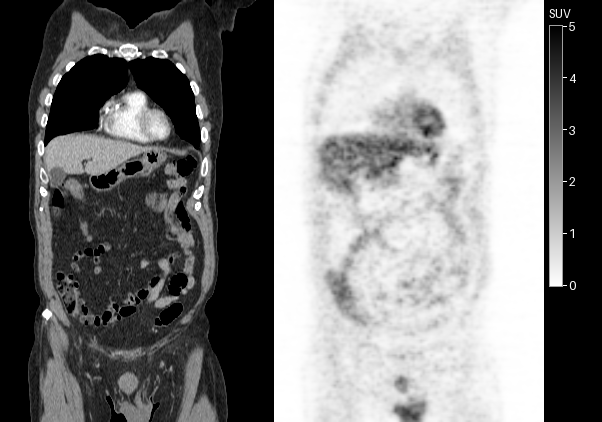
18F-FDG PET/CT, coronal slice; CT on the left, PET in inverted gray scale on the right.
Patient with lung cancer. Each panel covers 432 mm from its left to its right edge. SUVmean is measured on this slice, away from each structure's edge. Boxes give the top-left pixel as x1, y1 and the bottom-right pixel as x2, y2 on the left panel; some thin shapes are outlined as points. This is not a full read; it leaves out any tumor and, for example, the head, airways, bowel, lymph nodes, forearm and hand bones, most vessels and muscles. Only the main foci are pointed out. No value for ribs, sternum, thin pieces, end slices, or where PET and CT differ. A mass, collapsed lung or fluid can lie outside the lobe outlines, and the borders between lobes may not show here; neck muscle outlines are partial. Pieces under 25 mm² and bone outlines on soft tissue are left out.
The plane lies in the front part of the trunk.
On this slice:
- Gallbladder: x1=48 y1=167 x2=65 y2=187; SUVmean about 2.0
- Liver: x1=44 y1=135 x2=153 y2=175; SUVmean about 2.7
- Right middle lobe: x1=45 y1=88 x2=109 y2=140; SUVmean about 0.3
- Left upper lobe: x1=129 y1=56 x2=200 y2=145; SUVmean about 0.3
- Right upper lobe: x1=57 y1=54 x2=126 y2=95; SUVmean about 0.3
- Stomach: x1=89 y1=148 x2=166 y2=190; SUVmean about 1.4; in or next to it: peak SUV 4.3 in this picture
- Myocardium: x1=139 y1=107 x2=171 y2=142; SUVmean about 2.8
- Right atrium: x1=98 y1=99 x2=109 y2=123
- Left ventricle: x1=148 y1=114 x2=167 y2=138; SUVmean about 2.8
- Right ventricle: x1=107 y1=92 x2=152 y2=143; SUVmean about 1.6
- Right iliopsoas: x1=54 y1=326 x2=67 y2=350
- Right ilium: x1=42 y1=308 x2=50 y2=320
- Sternum: x1=119 y1=43 x2=137 y2=59
- Right ribs: x1=88 y1=47 x2=98 y2=53 and x1=65 y1=62 x2=73 y2=70 and x1=52 y1=75 x2=60 y2=83 and x1=45 y1=94 x2=50 y2=104 and x1=41 y1=114 x2=46 y2=127 and x1=37 y1=141 x2=42 y2=155 and x1=39 y1=169 x2=47 y2=181 and x1=40 y1=188 x2=46 y2=196
- Left ribs: x1=153 y1=51 x2=167 y2=57 and x1=177 y1=64 x2=185 y2=72 and x1=190 y1=83 x2=198 y2=95 and x1=196 y1=105 x2=201 y2=117 and x1=201 y1=128 x2=207 y2=142 and x1=202 y1=158 x2=206 y2=175 and x1=199 y1=186 x2=203 y2=196